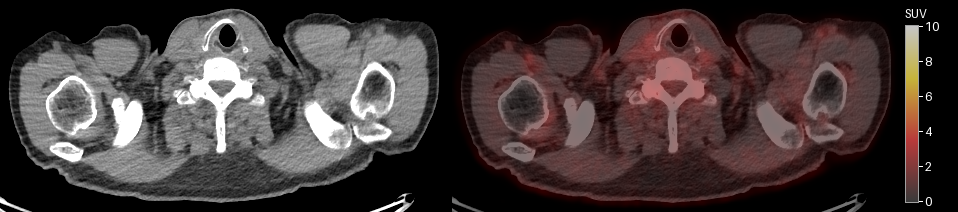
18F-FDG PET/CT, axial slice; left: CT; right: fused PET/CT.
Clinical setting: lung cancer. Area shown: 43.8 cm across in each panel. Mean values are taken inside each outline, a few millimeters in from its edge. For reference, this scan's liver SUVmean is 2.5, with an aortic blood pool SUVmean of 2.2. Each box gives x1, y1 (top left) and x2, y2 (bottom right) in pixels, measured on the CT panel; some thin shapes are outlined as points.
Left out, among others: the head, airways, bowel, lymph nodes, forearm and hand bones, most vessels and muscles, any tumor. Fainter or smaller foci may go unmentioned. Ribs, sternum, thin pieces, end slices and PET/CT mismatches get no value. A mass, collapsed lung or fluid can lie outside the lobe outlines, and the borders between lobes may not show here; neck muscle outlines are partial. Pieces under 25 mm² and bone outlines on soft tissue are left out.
The slice passes through the lower neck.
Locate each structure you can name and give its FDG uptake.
| Structure | Location | Uptake |
|---|---|---|
| left paraspinal muscles (part) | x1=229 y1=105 x2=254 y2=142 | mean SUV 0.9 |
| right paraspinal muscles (part) | x1=181 y1=106 x2=211 y2=146 | mean SUV 0.9 |
| left clavicle | x1=307 y1=103 x2=350 y2=147 | mean SUV 0.5 |
| right clavicle | x1=105 y1=102 x2=141 y2=147 | mean SUV 0.4 |
| left humerus | x1=351 y1=62 x2=394 y2=119 | mean SUV 0.3 |
| right humerus | x1=46 y1=76 x2=96 y2=135 | mean SUV 0.3 |
| left scapula | x1=353 y1=118 x2=389 y2=141 | mean SUV 0.7 |
| right scapula | x1=51 y1=142 x2=82 y2=161 and x1=111 y1=99 x2=125 y2=131 | mean SUV 0.5 |
| vertebrae (parts of three levels) | x1=205 y1=58 x2=235 y2=70 and x1=184 y1=66 x2=254 y2=111 and x1=178 y1=91 x2=192 y2=103 and x1=253 y1=95 x2=263 y2=103 and x1=217 y1=113 x2=225 y2=151 | mean SUV 1.6 |